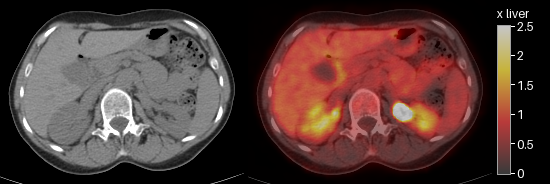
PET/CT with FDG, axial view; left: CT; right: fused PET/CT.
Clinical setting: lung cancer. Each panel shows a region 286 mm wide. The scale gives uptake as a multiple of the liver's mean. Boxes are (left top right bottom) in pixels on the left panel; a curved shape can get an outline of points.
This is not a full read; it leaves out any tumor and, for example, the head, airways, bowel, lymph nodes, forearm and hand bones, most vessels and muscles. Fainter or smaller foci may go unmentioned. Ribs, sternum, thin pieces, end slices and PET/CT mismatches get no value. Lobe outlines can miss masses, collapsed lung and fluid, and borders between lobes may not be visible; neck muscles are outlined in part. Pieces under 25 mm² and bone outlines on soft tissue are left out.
The slice passes through the abdomen.
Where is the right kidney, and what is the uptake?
At (49 103 88 142); mean uptake 1.5 times the liver's.
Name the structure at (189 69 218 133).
Spleen, mean uptake 0.7 times the liver's.
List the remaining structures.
Liver: outline 67,29 81,31 77,38 80,44 89,31 148,29 134,45 99,57 80,54 74,62 63,65 62,74 69,83 80,88 80,95 55,112 47,126 47,134 40,135 31,127 26,116 27,80 37,55 50,35; here 1.0 times the whole liver's mean
Right ribs: (25 64 30 75) and (20 87 22 96) and (24 119 30 131) and (51 145 61 150)
Stomach: (135 26 171 55); mean uptake 0.6 times the liver's
Left deep back muscles: (128 131 176 160); mean uptake 0.3 times the liver's
Aorta: (114 71 131 88); mean uptake 0.7 times the liver's
Right deep back muscles: (68 139 118 164); mean uptake 0.3 times the liver's
Gallbladder: (62 63 83 83); mean uptake 0.4 times the liver's
Inferior vena cava: (89 79 106 92)
Left ribs: (212 61 217 68) and (220 78 222 85) and (216 109 221 120) and (183 136 194 141)
Vertebra: (92 89 145 139); mean uptake 0.8 times the liver's
Pancreas: (94 51 149 74); mean uptake 0.8 times the liver's
Left kidney: (157 103 188 135); mean uptake 1.6 times the liver's
Left psoas: (135 103 143 116)
On PET there is increased uptake at (145 103 165 120), in or next to the left kidney (peak above 2.5 times the liver's mean, the top of the scale). Increased uptake in or close to the right kidney lies at (69 120 79 127) and (85 111 89 115); highest among them: peak uptake 2.4 times the liver's mean.